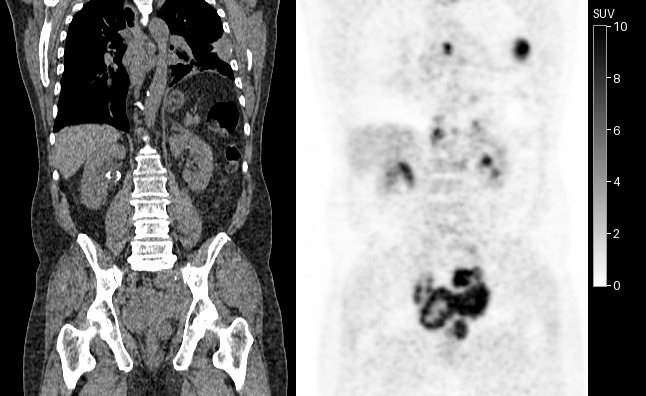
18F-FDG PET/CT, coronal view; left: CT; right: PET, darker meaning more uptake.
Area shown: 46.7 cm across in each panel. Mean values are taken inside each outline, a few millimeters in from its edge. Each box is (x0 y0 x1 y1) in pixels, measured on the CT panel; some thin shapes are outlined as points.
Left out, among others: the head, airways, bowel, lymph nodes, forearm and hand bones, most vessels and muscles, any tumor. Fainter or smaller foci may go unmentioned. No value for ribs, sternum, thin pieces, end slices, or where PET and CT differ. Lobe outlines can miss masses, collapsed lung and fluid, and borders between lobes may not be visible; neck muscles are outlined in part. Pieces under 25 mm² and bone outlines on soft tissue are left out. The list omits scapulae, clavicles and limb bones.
The plane lies in the back part of the trunk.
The left adrenal gland is at (170 118 176 128). The left kidney is at (169 128 212 190), SUVmean 2.5. Right kidney (81 143 125 207): SUVmean 2.6. Liver, (54 124 118 177), SUVmean 2.1. Left lower lobe (169 45 204 85) and (219 66 232 78): SUVmean 1.0. Right lower lobe, (54 45 128 130), SUVmean 0.5. Left upper lobe, (158 0 227 70), SUVmean 0.5. The right upper lobe is at (65 0 124 48), SUVmean 0.5. Pancreas, (184 114 199 125), SUVmean 1.3. Stomach, (166 90 183 110), SUVmean 1.8. Aorta (144 19 168 125): SUVmean 1.6. The portal and splenic vein is at (186 113 191 117). Pulmonary artery: (180 41 187 50). The left gluteus medius is at (215 242 259 314), SUVmean 1.1. Right gluteus medius (49 244 85 327): SUVmean 1.0. Left gluteus minimus at outline 213,291 226,308 226,316 219,311 216,304 214,303. The right gluteus minimus is at outline 90,274 95,282 93,301 85,316 81,320 70,324 71,319 75,318 86,299, SUVmean 1.0. Left psoas, (167 175 198 239), SUVmean 1.0. The left iliopsoas is at (195 240 209 260). Right psoas, (106 176 130 249), SUVmean 1.0. Right iliopsoas at (94 242 108 264). Left hip bone, outline 219,233 225,233 230,239 218,251 206,278 207,296 216,310 216,316 209,323 204,335 195,343 190,363 187,367 185,369 174,369 172,358 177,354 182,344 186,317 193,301 191,287 188,282 189,272 191,268 200,268 205,264 209,248, SUVmean 0.9. Right hip bone, outline 79,233 87,236 92,244 97,266 102,270 111,268 115,282 110,297 111,307 113,308 121,342 131,360 129,371 119,369 112,347 105,339 100,337 100,323 97,320 92,320 87,314 95,299 97,280 84,251 77,241, SUVmean 0.8. Sacrum, (130 259 173 269) and (114 268 120 282) and (184 268 187 277), SUVmean 1.4. Vertebrae (parts of 8 levels), (134 0 150 8) and (140 9 150 20) and (140 146 153 151) and (134 156 163 174) and (131 176 168 196) and (130 199 169 217) and (134 220 168 237) and (130 242 173 258), SUVmean 1.9. The right ribs are at (72 4 81 10) and (66 15 71 23) and (60 32 65 40) and (58 47 62 57) and (57 64 62 74) and (54 83 59 93) and (54 105 56 115) and (49 133 53 144) and (54 171 57 177). Left ribs at (205 0 214 3) and (217 9 223 16) and (223 23 227 31) and (227 41 231 50) and (230 60 236 68) and (235 77 240 87) and (239 96 243 106) and (244 122 248 134) and (243 161 246 170).
On PET there is increased uptake at (177 122 182 130) and (183 154 204 177), in or next to the left kidney (brightest of these: peak SUV 9.3 in this picture). Increased uptake in or close to the right kidney lies at (90 161 117 185); peak SUV 9.0 in this picture.
Focal uptake in the chest, left of the midline, next to the left upper lobe, at (215 38 234 61): peak above SUV 10, the top of the scale. Focal uptake in the chest, near the midline, next to the aorta, at (145 41 155 55): peak above SUV 10, the top of the scale. There is a focus of increased uptake in the lower chest or upper abdomen, near the midline (peak SUV 8.4 in this picture), at (135 128 147 144). There is a focus of increased uptake in the lower neck or upper chest, left of the midline, next to the spine (peak SUV 3.7 in this picture), at (154 0 159 1).
There is increased uptake at (117 267 193 339) (peak above SUV 10, the top of the scale).